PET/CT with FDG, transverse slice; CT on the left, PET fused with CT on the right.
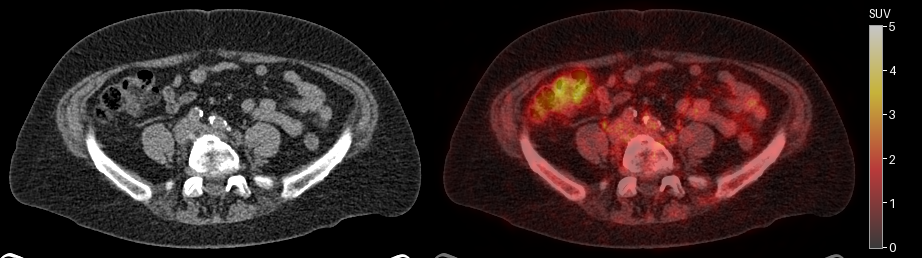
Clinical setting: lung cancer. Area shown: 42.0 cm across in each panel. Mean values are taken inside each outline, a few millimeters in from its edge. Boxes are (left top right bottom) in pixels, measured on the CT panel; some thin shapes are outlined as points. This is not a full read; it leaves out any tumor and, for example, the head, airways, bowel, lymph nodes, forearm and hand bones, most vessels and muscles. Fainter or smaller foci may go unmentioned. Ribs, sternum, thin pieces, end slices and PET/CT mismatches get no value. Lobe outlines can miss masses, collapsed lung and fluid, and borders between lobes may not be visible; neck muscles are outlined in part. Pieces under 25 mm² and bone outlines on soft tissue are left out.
Level of the iliac crests.
[{"structure": "left common iliac artery", "location": "(209 115 231 131)"}, {"structure": "right common iliac artery", "location": "(189 107 202 120)"}, {"structure": "left iliac vein", "location": "(192 121 228 139)"}, {"structure": "right common iliac vein", "location": "(173 118 191 145)", "uptake": "SUVmean 1.9"}, {"structure": "left deep back muscles", "location": "(223 198 272 222)", "uptake": "SUVmean 0.9"}, {"structure": "right deep back muscles", "location": "(152 192 211 223)", "uptake": "SUVmean 0.7"}, {"structure": "left psoas", "location": "(244 124 279 159)", "uptake": "SUVmean 1.0"}, {"structure": "right psoas", "location": "(144 126 174 162)", "uptake": "SUVmean 1.1"}, {"structure": "left ilium", "location": "outline 347,127 351,132 351,143 342,159 322,179 307,186 297,196 291,199 281,196 287,176 297,175 319,160", "uptake": "SUVmean 1.4"}, {"structure": "right ilium", "location": "outline 89,130 100,149 119,169 149,187 151,197 148,200 130,196 96,168 86,145", "uptake": "SUVmean 1.4"}, {"structure": "sacrum", "location": "(226 175 245 191) and (253 176 271 188) and (189 178 199 185) and (167 181 172 188) and (218 167 226 171) and (230 164 237 171)"}, {"structure": "vertebra", "location": "(189 136 237 171) and (187 184 202 196)", "uptake": "SUVmean 1.3"}]